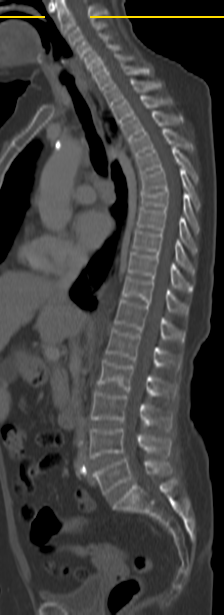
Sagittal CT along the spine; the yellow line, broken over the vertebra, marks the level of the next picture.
The line runs through the body of C2.
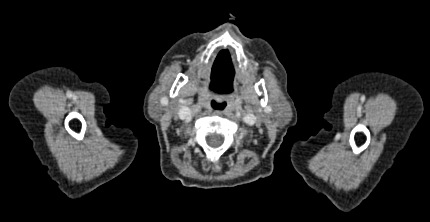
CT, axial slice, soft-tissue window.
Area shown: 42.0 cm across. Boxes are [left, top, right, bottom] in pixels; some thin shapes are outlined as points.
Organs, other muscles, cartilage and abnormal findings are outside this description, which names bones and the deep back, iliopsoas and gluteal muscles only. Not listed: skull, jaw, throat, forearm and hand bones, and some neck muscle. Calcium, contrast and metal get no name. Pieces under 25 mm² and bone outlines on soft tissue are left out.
C2 vertebra: [195, 116, 236, 162]. Left humerus: [350, 124, 369, 153]. Right humerus at [65, 111, 85, 140].